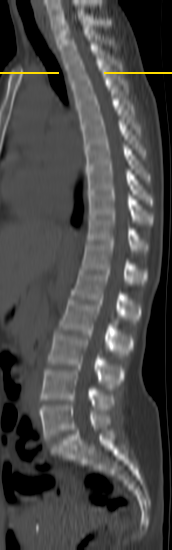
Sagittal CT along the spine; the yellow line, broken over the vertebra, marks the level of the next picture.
The slice is at T4.
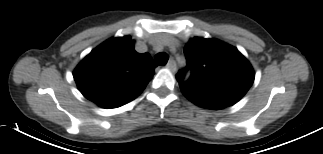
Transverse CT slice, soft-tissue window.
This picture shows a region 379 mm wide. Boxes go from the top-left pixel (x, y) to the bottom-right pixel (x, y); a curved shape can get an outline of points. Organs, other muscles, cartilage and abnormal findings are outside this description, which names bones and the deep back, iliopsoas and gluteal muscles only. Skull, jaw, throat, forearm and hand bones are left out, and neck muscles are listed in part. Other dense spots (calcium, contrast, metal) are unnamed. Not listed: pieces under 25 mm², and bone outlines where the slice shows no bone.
| Structure | Location |
|---|---|
| T4 vertebra | (152, 69) to (174, 89) and outline (148, 95) (154, 95) (160, 99) (164, 99) (169, 95) (174, 95) (176, 97) (163, 108) (161, 116) (161, 108) (154, 101) (148, 99) |
| left 2nd rib | (237, 45) to (247, 56) |
| left 3rd rib | (254, 71) to (259, 86) |
| left 4th rib | (231, 98) to (246, 111) |
| right 1st rib | (115, 31) to (121, 36) |
| right 2nd rib | (80, 47) to (90, 58) |
| right 3rd rib | (67, 72) to (72, 82) |
| right 4th rib | (72, 89) to (82, 100) |
| right 5th rib | outline (147, 90) (148, 92) (145, 96) (130, 109) (109, 115) (101, 114) (98, 111) (101, 109) (120, 108) (133, 102) |
| sternum | (140, 19) to (187, 33) |
| right clavicle | (135, 27) to (143, 36) |
| left scapula | outline (274, 87) (283, 87) (284, 90) (276, 93) (267, 108) (255, 119) (257, 132) (248, 133) (244, 126) (226, 125) (217, 129) (217, 124) (220, 122) (238, 123) (255, 115) (266, 105) |
| right scapula | outline (45, 88) (50, 88) (58, 104) (76, 118) (105, 120) (109, 124) (108, 127) (100, 124) (84, 127) (80, 124) (77, 132) (68, 131) (71, 125) (70, 118) (58, 108) (49, 94) (39, 92) (39, 89) |
| left deep back muscles | (166, 103) to (191, 121) |
| right deep back muscles | (132, 103) to (158, 121) |